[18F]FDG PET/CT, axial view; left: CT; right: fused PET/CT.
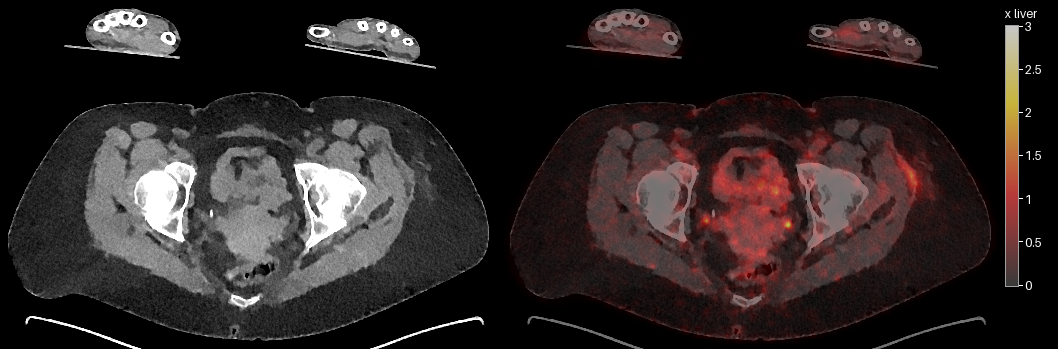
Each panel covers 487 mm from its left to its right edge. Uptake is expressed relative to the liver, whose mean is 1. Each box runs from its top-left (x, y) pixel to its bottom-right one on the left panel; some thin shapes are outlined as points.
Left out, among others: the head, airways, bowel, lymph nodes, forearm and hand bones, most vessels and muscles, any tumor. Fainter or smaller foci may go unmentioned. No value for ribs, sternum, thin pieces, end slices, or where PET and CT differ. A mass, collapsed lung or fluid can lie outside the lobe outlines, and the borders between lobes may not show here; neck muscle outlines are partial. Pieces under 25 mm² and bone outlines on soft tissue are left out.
The slice passes through the pelvis.
Left external iliac or femoral artery: (315, 139) to (323, 147). Right external iliac or femoral artery: (169, 142) to (177, 150). The left external iliac or femoral vein is at (306, 144) to (317, 157). The right external iliac or femoral vein is at (177, 148) to (188, 160). Left gluteus maximus outline (391, 219) (399, 222) (396, 235) (376, 258) (296, 297) (278, 298) (278, 287) (289, 276) (361, 231): mean uptake 0.2 times the liver's. Right gluteus maximus outline (91, 204) (115, 227) (140, 234) (199, 271) (210, 284) (210, 292) (198, 294) (178, 286) (153, 270) (101, 247) (92, 237) (89, 226): mean uptake 0.2 times the liver's. The left gluteus medius is at (375, 202) to (394, 223). Right gluteus medius, (92, 162) to (123, 224), mean uptake 0.2 times the liver's. The left gluteus minimus is at (368, 190) to (379, 209). Right gluteus minimus: outline (118, 182) (122, 185) (126, 197) (130, 199) (139, 218) (135, 218) (115, 197) (114, 188). Left iliopsoas, (324, 141) to (354, 164), mean uptake 0.2 times the liver's. Right iliopsoas (137, 138) to (170, 161): mean uptake 0.2 times the liver's. Left hip bone around the acetabulum, outline (296, 163) (318, 163) (326, 167) (323, 179) (312, 186) (312, 199) (322, 212) (344, 220) (338, 231) (322, 238) (309, 251) (305, 251) (305, 243) (312, 232) (312, 221) (305, 205) (304, 187) (293, 168), mean uptake 0.3 times the liver's. The right hip bone around the acetabulum is at (146, 161) to (195, 243), mean uptake 0.3 times the liver's. The coccyx or lowest sacrum is at (230, 295) to (257, 306). The left femur is at (315, 169) to (367, 219), mean uptake 0.1 times the liver's. The right femur is at (133, 169) to (177, 215), mean uptake 0.1 times the liver's.